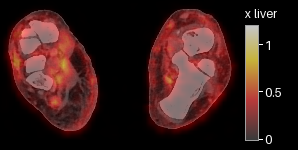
PET/CT with FDG, axial slice; fused image.
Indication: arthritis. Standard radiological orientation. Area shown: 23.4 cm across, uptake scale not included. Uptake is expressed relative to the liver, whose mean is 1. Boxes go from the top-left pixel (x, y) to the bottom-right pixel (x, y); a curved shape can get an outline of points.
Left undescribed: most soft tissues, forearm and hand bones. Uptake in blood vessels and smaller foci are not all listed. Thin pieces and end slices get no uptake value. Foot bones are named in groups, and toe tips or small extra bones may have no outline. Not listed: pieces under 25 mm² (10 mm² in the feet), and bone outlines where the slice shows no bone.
The slice passes through the ankles or feet.
| Structure | Location | Uptake |
|---|---|---|
| left tarsal bones | (161, 26) to (213, 119) | mean uptake 0.1 times the liver's |
| right tarsal bones | (19, 19) to (57, 90) | mean uptake 0.2 times the liver's |